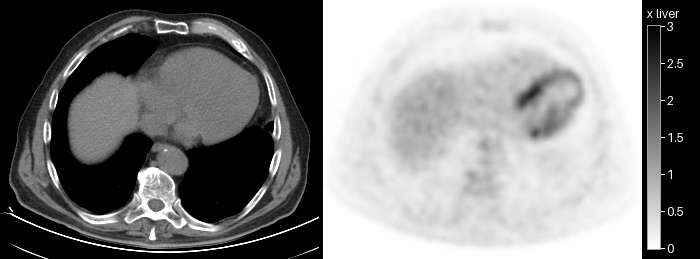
PET/CT with FDG, transverse slice; CT on the left, PET in inverted gray scale on the right.
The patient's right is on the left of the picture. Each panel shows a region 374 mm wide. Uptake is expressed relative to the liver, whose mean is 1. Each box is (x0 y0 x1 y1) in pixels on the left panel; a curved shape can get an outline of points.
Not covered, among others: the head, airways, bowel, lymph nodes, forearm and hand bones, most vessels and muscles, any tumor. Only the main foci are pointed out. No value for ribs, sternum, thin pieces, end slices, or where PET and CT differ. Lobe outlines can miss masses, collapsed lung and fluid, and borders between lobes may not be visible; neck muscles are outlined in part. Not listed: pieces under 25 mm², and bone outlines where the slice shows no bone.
Lower chest and upper abdomen.
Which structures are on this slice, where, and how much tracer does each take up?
[{"structure": "liver", "location": "(69 74 136 160)", "uptake": "mean uptake on this slice 0.9 times the whole liver's mean"}, {"structure": "left lower lobe", "location": "(179 128 273 222)", "uptake": "mean uptake 0.3 times the liver's"}, {"structure": "right lower lobe", "location": "(51 96 152 213)", "uptake": "mean uptake 0.3 times the liver's"}, {"structure": "right middle lobe", "location": "(59 35 154 95)", "uptake": "mean uptake 0.2 times the liver's"}, {"structure": "left upper lobe", "location": "(263 122 273 131)"}, {"structure": "myocardium", "location": "outline 235,67 252,75 257,82 258,105 248,123 239,132 219,142 205,142 200,135 215,134 229,128 247,111 254,95 250,81 239,74 223,78 205,98 192,103 187,114 182,108 183,100 213,75", "uptake": "mean uptake 1.6 times the liver's"}, {"structure": "left atrium", "location": "(173 119 197 139)"}, {"structure": "right atrium", "location": "(136 69 176 128)", "uptake": "mean uptake 0.7 times the liver's"}, {"structure": "left ventricle", "location": "(187 75 253 134)", "uptake": "mean uptake 1.1 times the liver's"}, {"structure": "right ventricle", "location": "(160 49 235 100)", "uptake": "mean uptake 0.7 times the liver's"}, {"structure": "aorta", "location": "(158 146 187 174)", "uptake": "mean uptake 0.6 times the liver's"}, {"structure": "inferior vena cava", "location": "(140 118 164 135)"}, {"structure": "left deep back muscles", "location": "(157 222 191 237)", "uptake": "mean uptake 0.4 times the liver's"}, {"structure": "right deep back muscles", "location": "(118 219 149 234)", "uptake": "mean uptake 0.4 times the liver's"}, {"structure": "sternum", "location": "(155 20 188 33)"}, {"structure": "vertebrae (parts of two levels)", "location": "(125 168 182 227) and (149 230 154 239)", "uptake": "mean uptake 0.8 times the liver's"}, {"structure": "right ribs", "location": "(64 54 82 76) and (49 90 57 109) and (44 122 50 143) and (48 162 58 188) and (83 212 118 223)"}, {"structure": "left ribs", "location": "(239 44 251 59) and (265 75 275 105) and (273 119 280 138) and (269 152 280 175) and (240 189 264 217) and (174 200 182 210) and (189 217 212 230)"}]